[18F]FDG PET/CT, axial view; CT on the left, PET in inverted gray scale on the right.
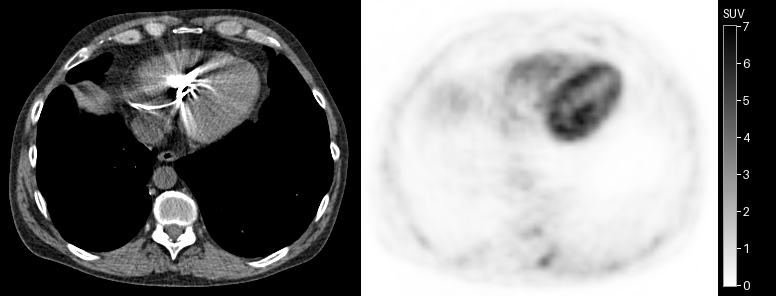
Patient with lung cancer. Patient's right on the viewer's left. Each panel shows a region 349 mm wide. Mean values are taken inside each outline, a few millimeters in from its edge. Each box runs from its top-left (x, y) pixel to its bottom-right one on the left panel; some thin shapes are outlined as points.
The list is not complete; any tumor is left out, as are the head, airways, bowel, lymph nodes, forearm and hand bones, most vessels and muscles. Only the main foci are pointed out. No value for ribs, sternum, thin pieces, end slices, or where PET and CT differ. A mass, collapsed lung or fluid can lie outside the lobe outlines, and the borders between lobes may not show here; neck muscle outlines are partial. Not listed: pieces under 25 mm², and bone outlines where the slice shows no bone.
Lower chest and upper abdomen.
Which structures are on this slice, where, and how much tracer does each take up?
Liver at (78, 94) to (104, 111). The left lower lobe is at (176, 89) to (332, 256), SUVmean about 0.2. Right lower lobe, (38, 101) to (155, 251), SUVmean about 0.3. Right middle lobe: (38, 87) to (71, 150) and (67, 54) to (110, 81). Left upper lobe (265, 47) to (307, 96): SUVmean about 0.4. Myocardium outline (242, 61) (254, 64) (263, 80) (263, 90) (254, 111) (240, 127) (217, 142) (191, 139) (182, 125) (181, 109) (185, 101) (208, 78): SUVmean about 4.7. Right atrium, (130, 92) to (166, 130), SUVmean about 1.8. Left ventricle (199, 71) to (255, 125): SUVmean about 3.8. Right ventricle, (139, 49) to (241, 108), SUVmean about 2.6. Aorta (153, 166) to (177, 188): SUVmean about 1.1. Inferior vena cava at (131, 121) to (163, 143). Left deep back muscles (179, 248) to (238, 276): SUVmean about 1.5. Right deep back muscles (108, 246) to (167, 271): SUVmean about 0.7. Sternum: (178, 28) to (188, 32). The vertebrae (parts of two levels) are at (155, 192) to (192, 219) and (159, 220) to (184, 224) and (153, 226) to (167, 237) and (181, 228) to (194, 237) and outline (153, 235) (166, 238) (170, 243) (178, 243) (181, 240) (193, 237) (194, 242) (182, 247) (173, 257) (163, 244) (153, 239). The right ribs are at (64, 49) to (86, 70) and (31, 101) to (41, 123) and (30, 146) to (35, 167) and (34, 192) to (47, 217) and (68, 245) to (98, 259). Left ribs at (313, 91) to (324, 108) and (330, 143) to (338, 160) and (315, 195) to (327, 220) and (248, 248) to (286, 267).